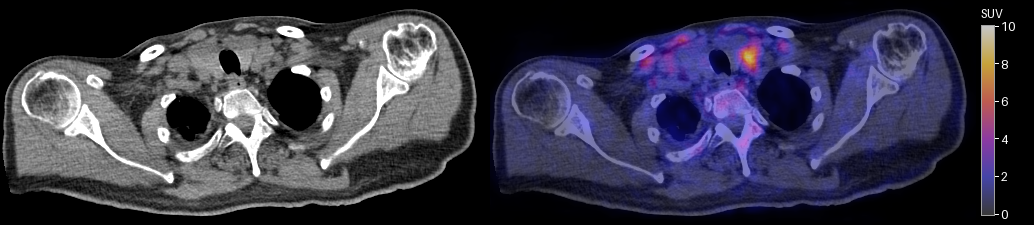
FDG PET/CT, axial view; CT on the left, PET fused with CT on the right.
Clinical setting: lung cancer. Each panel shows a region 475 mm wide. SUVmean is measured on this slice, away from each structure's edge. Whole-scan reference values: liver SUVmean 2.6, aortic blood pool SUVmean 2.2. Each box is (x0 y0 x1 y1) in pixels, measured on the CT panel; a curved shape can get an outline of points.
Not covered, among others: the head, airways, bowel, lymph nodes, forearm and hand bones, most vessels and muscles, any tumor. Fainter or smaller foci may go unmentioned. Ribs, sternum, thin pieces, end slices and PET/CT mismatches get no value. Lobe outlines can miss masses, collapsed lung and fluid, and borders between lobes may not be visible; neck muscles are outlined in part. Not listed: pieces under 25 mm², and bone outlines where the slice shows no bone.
Level of the thoracic inlet.
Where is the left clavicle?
At (279 27 303 37).
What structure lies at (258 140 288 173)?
Left deep back muscles, SUVmean 1.1.
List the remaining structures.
Left thyroid lobe: outline 226,39 233,41 241,48 250,50 251,60 245,70 241,68 236,50 225,43
Left humerus: (383 22 436 81); SUVmean 0.7
Right thyroid lobe: (197 46 222 78); SUVmean 2.0, below the liver
Left ribs: (292 66 310 75) and (320 88 330 101) and (263 110 277 124) and (323 114 333 132)
Right upper lobe: (167 99 208 139)
Right scapula: outline 82,104 97,116 105,142 117,155 162,174 170,172 172,179 167,181 160,174 122,162 83,133 67,134 65,128 77,116 and (87 75 102 89); SUVmean 1.4
Right humerus: (22 72 81 127); SUVmean 0.7
Right ribs: (161 94 174 107) and (215 98 220 110) and (158 128 168 141) and outline 218,131 220,131 220,137 217,143 199,158 191,161 183,161 178,158 177,154 194,151 203,146
Left scapula: outline 382,66 404,80 406,90 390,97 381,106 373,124 331,162 322,166 322,159 347,142 372,118 376,109 375,81; SUVmean 1.2
Vertebrae (parts of two levels): (223 89 260 118) and outline 257,116 273,129 273,133 264,136 257,145 257,176 248,148 242,142 234,141 220,147 221,137 229,123 248,139; SUVmean 2.8
Left upper lobe: (269 73 319 128); SUVmean 0.6, well below the liver
Right deep back muscles: (215 143 248 179); SUVmean 1.4
Right clavicle: (140 45 162 61)
There is a focus of increased uptake in the lower neck or upper chest, near the midline, next to the left thyroid lobe (peak SUV 8.8 in this picture), at (248 41 269 72). Focal uptake in the lower neck or upper chest, right of the midline, at (183 35 198 45): peak SUV 5.2 in this picture. There is a focus of increased uptake in the lower neck or upper chest, right of the midline, next to the right clavicle (peak SUV 5.0 in this picture), at (150 55 162 67). There is a focus of increased uptake in the lower neck or upper chest, left of the midline (peak SUV 4.0 in this picture), at (289 42 295 48). A focus of increased uptake lies in the lower neck or upper chest, right of the midline, at (176 52 181 58); peak SUV 3.7 in this picture.